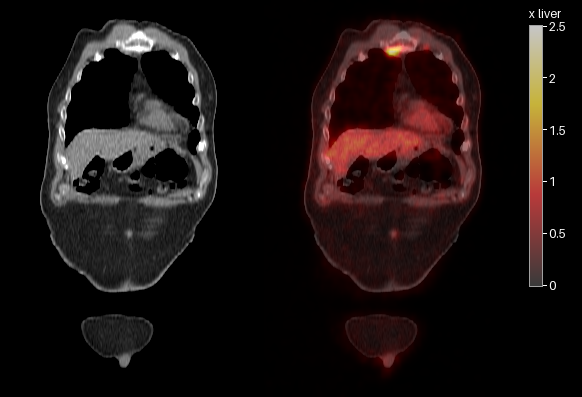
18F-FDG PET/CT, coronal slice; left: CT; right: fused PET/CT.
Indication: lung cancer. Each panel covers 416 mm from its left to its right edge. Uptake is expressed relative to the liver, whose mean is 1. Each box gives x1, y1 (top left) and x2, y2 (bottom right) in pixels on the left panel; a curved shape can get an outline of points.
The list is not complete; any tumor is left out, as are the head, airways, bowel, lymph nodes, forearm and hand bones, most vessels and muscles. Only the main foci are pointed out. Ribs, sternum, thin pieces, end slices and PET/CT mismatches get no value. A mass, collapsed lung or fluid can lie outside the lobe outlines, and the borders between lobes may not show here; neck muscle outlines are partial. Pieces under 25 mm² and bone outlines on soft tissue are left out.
The plane lies in the front part of the trunk.
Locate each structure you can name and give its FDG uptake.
Liver, x1=67 y1=128 x2=158 y2=177, here 0.9 times the whole liver's mean. Right lower lobe: x1=65 y1=128 x2=79 y2=143. The right middle lobe is at x1=66 y1=81 x2=128 y2=127, mean uptake 0.2 times the liver's. Left upper lobe x1=142 y1=53 x2=198 y2=124 and x1=189 y1=131 x2=199 y2=152: mean uptake 0.2 times the liver's. Right upper lobe x1=81 y1=50 x2=136 y2=90: mean uptake 0.2 times the liver's. Stomach, x1=111 y1=141 x2=165 y2=171, mean uptake 0.4 times the liver's. The right ventricle is at x1=141 y1=100 x2=174 y2=130. Sternum at x1=123 y1=31 x2=153 y2=52. The right ribs are at x1=94 y1=53 x2=99 y2=62 and x1=78 y1=72 x2=81 y2=80 and x1=66 y1=91 x2=70 y2=99 and x1=61 y1=109 x2=66 y2=118 and x1=59 y1=128 x2=64 y2=140 and x1=58 y1=153 x2=61 y2=158. Left ribs at x1=188 y1=75 x2=192 y2=80 and x1=193 y1=97 x2=198 y2=102 and x1=198 y1=116 x2=203 y2=127 and x1=198 y1=144 x2=203 y2=149.
A focus of increased uptake lies in the chest, near the midline, next to the sternum and the right upper lobe, at x1=122 y1=50 x2=132 y2=55; peak uptake 2.2 times the liver's mean.